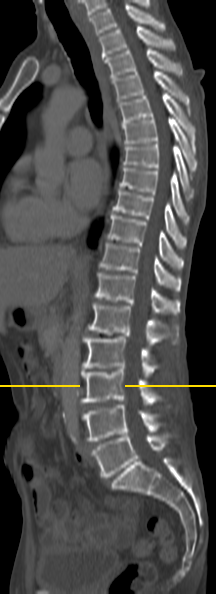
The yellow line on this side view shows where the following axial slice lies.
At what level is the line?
Level: L3.
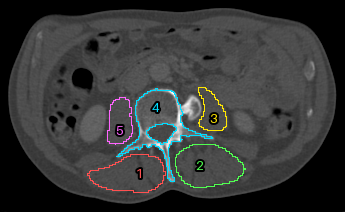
Axial CT, bone window.
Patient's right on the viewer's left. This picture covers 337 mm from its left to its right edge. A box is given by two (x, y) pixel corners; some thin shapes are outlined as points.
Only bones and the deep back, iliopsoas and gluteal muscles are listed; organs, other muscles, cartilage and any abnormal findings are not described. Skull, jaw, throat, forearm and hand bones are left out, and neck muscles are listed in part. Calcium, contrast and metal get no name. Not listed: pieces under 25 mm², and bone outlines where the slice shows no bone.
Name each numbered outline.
1: right paraspinal muscles
2: left paraspinal muscles
3: left psoas muscle
4: L3
5: right psoas muscle